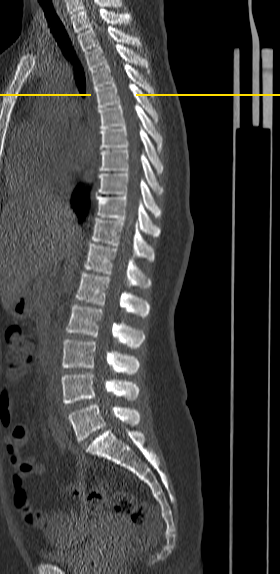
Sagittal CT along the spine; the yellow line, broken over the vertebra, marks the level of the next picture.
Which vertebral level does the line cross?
The line crosses the T5 vertebral body.
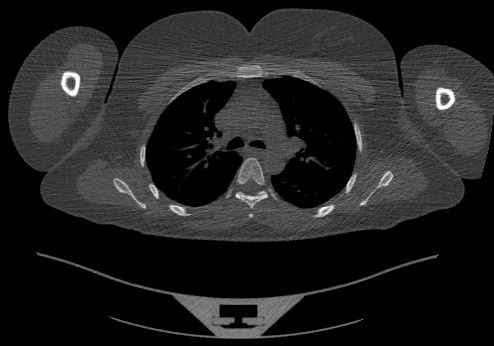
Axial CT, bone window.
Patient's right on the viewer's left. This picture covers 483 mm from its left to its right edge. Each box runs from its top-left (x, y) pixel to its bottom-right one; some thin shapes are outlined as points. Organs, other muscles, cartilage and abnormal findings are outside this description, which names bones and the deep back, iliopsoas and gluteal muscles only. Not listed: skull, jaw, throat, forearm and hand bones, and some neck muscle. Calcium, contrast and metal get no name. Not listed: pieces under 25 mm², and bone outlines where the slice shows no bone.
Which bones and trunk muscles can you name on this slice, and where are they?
Labeled structures:
T5 vertebra: (237, 158) to (263, 183) and (236, 192) to (267, 207)
Left 3rd rib: (355, 124) to (361, 151)
Left 4th rib: (346, 174) to (355, 192)
Left 5th rib: (312, 204) to (334, 216)
Left 6th rib: (267, 188) to (275, 198)
Right 2nd rib: (171, 78) to (201, 100)
Right 3rd rib: (140, 145) to (145, 166)
Right 4th rib: (150, 184) to (158, 197)
Right 5th rib: (169, 204) to (190, 215)
Sternum: (233, 64) to (266, 78)
Left humerus: (434, 87) to (455, 110)
Right humerus: (60, 71) to (80, 96)
Left scapula: (360, 171) to (392, 205)
Right scapula: (113, 178) to (145, 208)
Left deep back muscles: (256, 201) to (286, 222)
Right deep back muscles: (217, 201) to (247, 220)